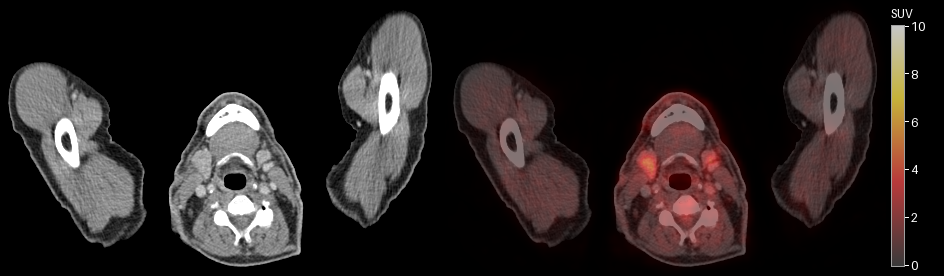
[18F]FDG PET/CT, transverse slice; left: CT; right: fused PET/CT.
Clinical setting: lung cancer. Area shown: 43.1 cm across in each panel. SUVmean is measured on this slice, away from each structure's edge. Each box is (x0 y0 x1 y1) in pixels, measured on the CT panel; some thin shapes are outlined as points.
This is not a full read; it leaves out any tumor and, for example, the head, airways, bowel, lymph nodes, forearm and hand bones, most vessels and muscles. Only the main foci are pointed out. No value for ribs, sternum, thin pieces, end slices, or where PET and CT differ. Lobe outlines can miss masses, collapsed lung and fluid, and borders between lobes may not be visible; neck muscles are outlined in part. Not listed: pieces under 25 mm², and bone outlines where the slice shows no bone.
Level of the middle cervical spine.
Left humerus, (379 70 398 135), mean SUV 0.3. Right humerus, (55 117 79 168), mean SUV 0.5. Cervical vertebrae (parts of two levels), (228 196 253 213) and outline 263,200 269,202 267,207 272,211 269,224 256,224 249,230 250,241 240,236 234,244 234,231 227,224 217,224 214,216 226,217 236,230 244,231 259,211 268,212 262,204 and (211 202 218 207) and (216 211 227 218), mean SUV 2.6.
There is a focus of increased uptake at the level of the middle of the neck, right of the midline, in front of the spine (SUV up to 4.9 here), at (194 155 210 177). Focal uptake at the level of the middle of the neck, left of the midline, in front of the spine, at (261 155 271 165): SUV up to 4.1 here.